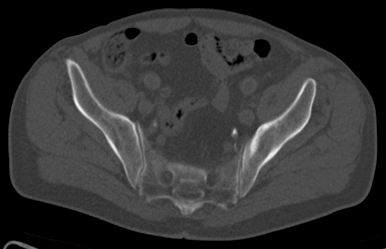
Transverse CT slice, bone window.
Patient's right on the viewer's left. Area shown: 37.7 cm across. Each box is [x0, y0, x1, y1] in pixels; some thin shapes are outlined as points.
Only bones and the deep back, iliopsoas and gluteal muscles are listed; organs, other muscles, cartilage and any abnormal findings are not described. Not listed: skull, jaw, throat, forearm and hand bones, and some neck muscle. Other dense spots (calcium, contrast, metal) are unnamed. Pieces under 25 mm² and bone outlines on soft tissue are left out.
Pelvis.
| Structure | Location |
|---|---|
| left ilium | outline 306,78 316,82 310,118 257,171 250,189 241,195 240,168 246,145 261,124 282,113 292,103 |
| right ilium | outline 66,59 79,64 94,95 106,107 133,122 142,153 142,167 136,180 128,180 123,164 101,130 75,104 |
| sacrum | [138, 128, 240, 214] |
| left deep back muscles | [201, 208, 220, 221] |
| right deep back muscles | [152, 201, 177, 217] |
| left gluteus maximus | [234, 168, 347, 218] |
| right gluteus maximus | outline 41,153 85,162 128,185 139,198 144,212 126,209 85,187 46,177 37,166 37,156 |
| left gluteus medius | [277, 87, 359, 172] |
| right gluteus medius | [28, 75, 113, 164] |
| left gluteus minimus | outline 328,81 341,89 324,126 304,143 286,149 288,141 304,130 314,117 318,90 |
| right gluteus minimus | outline 52,67 62,68 71,101 100,131 103,141 89,137 66,117 55,98 |
| left iliopsoas | [257, 59, 316, 118] |
| right iliopsoas | [75, 53, 136, 112] |